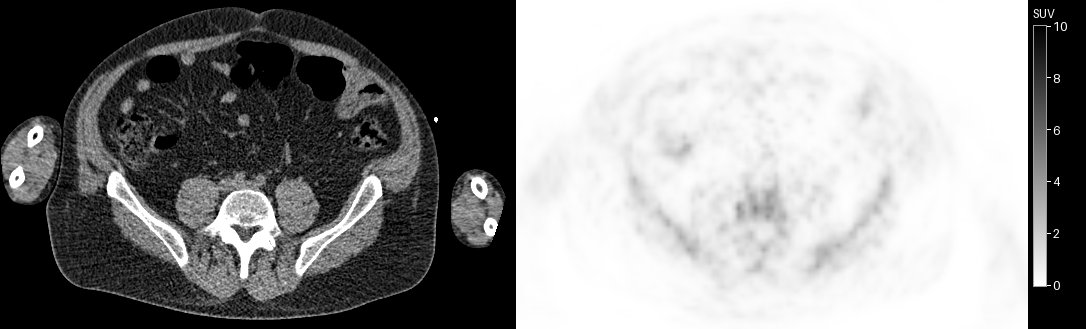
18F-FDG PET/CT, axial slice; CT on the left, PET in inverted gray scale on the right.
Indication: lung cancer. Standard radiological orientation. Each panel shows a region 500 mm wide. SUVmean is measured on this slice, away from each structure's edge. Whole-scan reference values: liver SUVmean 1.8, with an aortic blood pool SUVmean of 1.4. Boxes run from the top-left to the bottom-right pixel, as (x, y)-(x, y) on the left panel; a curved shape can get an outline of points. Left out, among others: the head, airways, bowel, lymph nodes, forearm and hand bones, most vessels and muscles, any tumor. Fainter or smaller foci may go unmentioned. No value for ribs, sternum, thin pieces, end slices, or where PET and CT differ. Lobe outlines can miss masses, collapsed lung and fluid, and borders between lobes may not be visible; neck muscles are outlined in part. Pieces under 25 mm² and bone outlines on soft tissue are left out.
Pelvic level.
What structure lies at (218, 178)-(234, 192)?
Right common iliac vein.
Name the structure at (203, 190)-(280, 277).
Vertebra, SUVmean 2.8.
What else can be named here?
Left iliacus: (345, 190)-(354, 209) and (311, 228)-(317, 234)
Left psoas: (275, 181)-(314, 229); SUVmean 0.8
Left deep back muscles: (251, 255)-(293, 297); SUVmean 0.7
Left iliac artery: (257, 175)-(267, 184)
Right psoas: (177, 178)-(217, 224); SUVmean 0.8
Left ilium: outline (369, 175) (376, 176) (380, 184) (380, 195) (373, 206) (329, 241) (298, 275) (295, 264) (300, 257) (301, 244) (327, 232) (345, 218) (361, 184); SUVmean 2.1
Right ilium: outline (114, 170) (119, 171) (143, 209) (176, 230) (182, 238) (188, 256) (185, 266) (178, 264) (171, 250) (150, 227) (122, 201) (109, 195) (107, 181); SUVmean 1.9
Right deep back muscles: (191, 242)-(237, 294); SUVmean 0.9
Left gluteus medius: outline (375, 205) (382, 210) (382, 218) (374, 240) (339, 266) (325, 272) (312, 271) (312, 264) (324, 248) (350, 230); SUVmean 1.0
Right iliac artery: (234, 171)-(245, 181)
Left common iliac vein: (235, 181)-(260, 189)
Right gluteus medius: outline (112, 202) (122, 205) (154, 233) (165, 245) (170, 258) (161, 260) (127, 237) (112, 215); SUVmean 0.9